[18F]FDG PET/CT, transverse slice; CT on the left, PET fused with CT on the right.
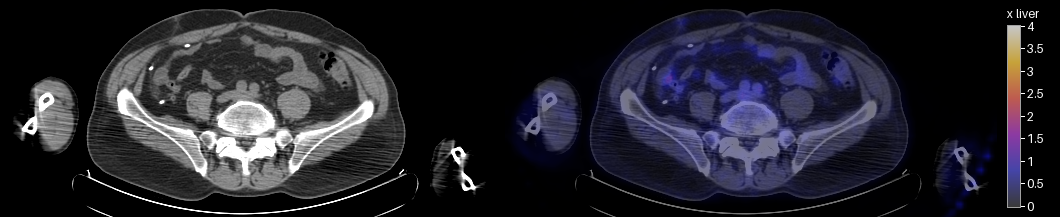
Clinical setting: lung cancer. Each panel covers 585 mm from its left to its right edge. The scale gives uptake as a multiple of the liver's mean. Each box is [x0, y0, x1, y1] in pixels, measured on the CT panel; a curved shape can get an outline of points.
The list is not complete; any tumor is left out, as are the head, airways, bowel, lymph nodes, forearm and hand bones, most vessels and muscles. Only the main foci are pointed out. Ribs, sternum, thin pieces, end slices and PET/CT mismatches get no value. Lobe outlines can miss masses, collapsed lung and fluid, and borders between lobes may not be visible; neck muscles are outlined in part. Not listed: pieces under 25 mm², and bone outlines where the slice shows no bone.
Pelvic level.
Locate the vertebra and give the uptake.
At [218, 102, 273, 135] and outline 232,144 244,153 261,144 271,155 248,161 245,173 240,159 220,155; about 0.5 x liver.
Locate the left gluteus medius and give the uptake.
At [307, 126, 362, 163]; about 0.2 x liver.
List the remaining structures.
Right psoas muscle: [187, 93, 210, 119]; about 0.3 x liver
Left psoas muscle: [277, 90, 308, 118]; about 0.2 x liver
Right iliac bone: outline 125,88 153,120 192,132 206,162 203,176 187,154 171,139 119,110 118,95; about 0.3 x liver
Right common iliac artery: [236, 80, 246, 91]
Right paraspinal muscles: [209, 157, 241, 187]; about 0.3 x liver
Left paraspinal muscles: [252, 159, 286, 187]; about 0.3 x liver
Right iliacus muscle: [159, 116, 183, 125]
Left iliac vein: [234, 91, 256, 99]
Right common iliac vein: [216, 91, 234, 103]
Sacrum: [257, 132, 292, 149] and [200, 131, 230, 150]
Left iliac bone: outline 366,101 372,103 369,117 325,139 307,154 296,170 290,171 289,161 298,135 333,126; about 0.2 x liver
Left common iliac artery: [249, 82, 259, 93]
Right gluteus medius: outline 126,119 166,138 185,154 188,163 183,165 131,136 123,124; about 0.3 x liver